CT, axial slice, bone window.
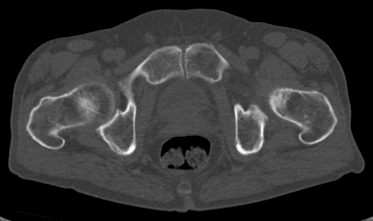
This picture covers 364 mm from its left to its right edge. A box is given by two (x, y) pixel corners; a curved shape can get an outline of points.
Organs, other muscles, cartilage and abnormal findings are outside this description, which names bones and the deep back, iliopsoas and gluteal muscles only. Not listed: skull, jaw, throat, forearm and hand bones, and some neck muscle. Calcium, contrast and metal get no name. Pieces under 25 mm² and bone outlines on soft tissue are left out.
The slice passes through the pelvis.
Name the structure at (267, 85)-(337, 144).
Left femur.
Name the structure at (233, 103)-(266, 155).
Left ischium.
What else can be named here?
Right acetabulum, ischium and pubic bone: outline (163, 46) (180, 48) (182, 73) (159, 84) (150, 84) (140, 76) (132, 80) (135, 147) (129, 155) (118, 155) (96, 128) (116, 111) (126, 108) (127, 97) (118, 82) (152, 51)
Left gluteus maximus: (203, 142)-(346, 199)
Left iliopsoas: (261, 56)-(296, 81)
Left pubic bone: (184, 43)-(228, 82)
Right femur: (26, 81)-(115, 149)
Right iliopsoas: (69, 57)-(100, 78)
Right gluteus maximus: (23, 148)-(166, 199)